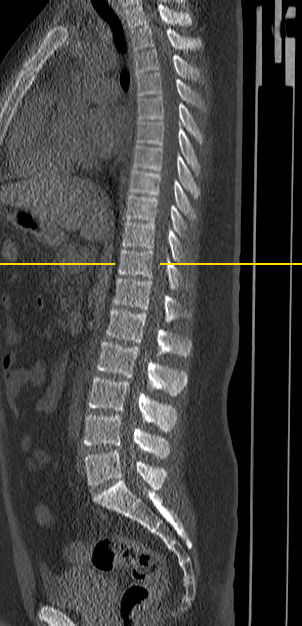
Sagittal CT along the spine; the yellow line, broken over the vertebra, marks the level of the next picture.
The line crosses the T11 vertebral body.
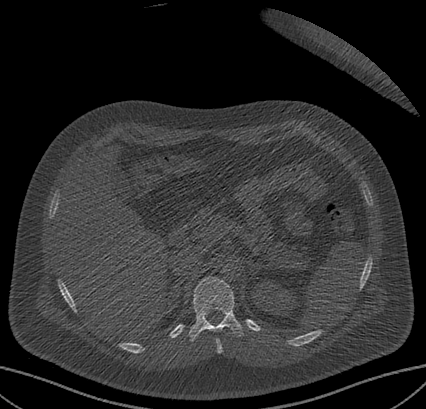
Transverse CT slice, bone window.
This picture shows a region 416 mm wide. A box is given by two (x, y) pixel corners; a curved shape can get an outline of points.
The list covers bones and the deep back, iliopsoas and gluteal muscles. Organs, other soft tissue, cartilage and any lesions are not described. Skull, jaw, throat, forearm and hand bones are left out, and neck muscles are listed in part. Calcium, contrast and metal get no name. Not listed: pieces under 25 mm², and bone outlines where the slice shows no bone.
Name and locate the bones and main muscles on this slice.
[{"structure": "part of T10", "location": "(216, 338)-(221, 353)"}, {"structure": "T11", "location": "(190, 277)-(241, 340)"}, {"structure": "left rib 8", "location": "(361, 183)-(372, 203)"}, {"structure": "left rib 9", "location": "(361, 257)-(372, 288)"}, {"structure": "left rib 10", "location": "(288, 329)-(323, 345)"}, {"structure": "left rib 11", "location": "(245, 319)-(260, 331)"}, {"structure": "right rib 8", "location": "(50, 189)-(58, 217)"}, {"structure": "right rib 9", "location": "(57, 278)-(76, 311)"}, {"structure": "right rib 10", "location": "(117, 343)-(144, 353)"}, {"structure": "right rib 11", "location": "(169, 324)-(184, 337)"}, {"structure": "left paraspinal muscles", "location": "(222, 332)-(284, 364)"}, {"structure": "right paraspinal muscles", "location": "(150, 334)-(213, 365)"}]